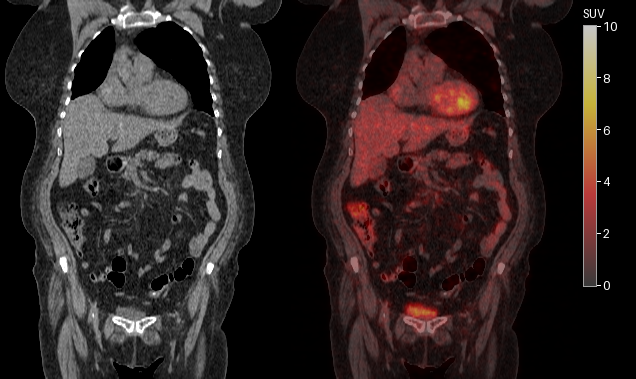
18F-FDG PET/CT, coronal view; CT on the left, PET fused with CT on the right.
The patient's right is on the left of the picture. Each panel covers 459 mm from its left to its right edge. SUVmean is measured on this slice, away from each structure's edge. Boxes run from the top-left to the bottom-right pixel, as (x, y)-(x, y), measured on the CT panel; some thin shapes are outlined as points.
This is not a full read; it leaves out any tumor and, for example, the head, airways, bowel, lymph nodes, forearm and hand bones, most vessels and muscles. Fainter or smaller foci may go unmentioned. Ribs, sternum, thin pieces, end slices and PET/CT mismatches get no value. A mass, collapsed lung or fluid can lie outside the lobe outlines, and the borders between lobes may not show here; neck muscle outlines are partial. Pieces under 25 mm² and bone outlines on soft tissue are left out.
The plane lies in the front part of the trunk.
On this slice:
Bladder: (116, 306)-(144, 320); SUV up to 5.6 here
Gallbladder: (78, 156)-(95, 177); mean SUV 1.8
Liver: outline (81, 96) (95, 96) (99, 99) (104, 113) (138, 116) (139, 118) (158, 120) (159, 122) (180, 123) (175, 127) (157, 128) (133, 147) (124, 151) (116, 151) (115, 153) (112, 153) (112, 146) (117, 137) (108, 138) (106, 141) (107, 153) (101, 157) (93, 157) (92, 155) (82, 157) (78, 161) (77, 177) (68, 185) (60, 187) (59, 173) (64, 157) (63, 128) (65, 114) (69, 103); mean SUV 2.4
Lower lobe of the left lung: (195, 98)-(212, 115)
Lower lobe of the right lung: (72, 96)-(76, 98)
Middle lobe of the right lung: (72, 75)-(104, 97); mean SUV 0.3
Upper lobe of the left lung: (136, 23)-(210, 102); mean SUV 0.4
Upper lobe of the right lung: (75, 26)-(113, 80); mean SUV 0.4
Pancreas: outline (140, 150) (156, 152) (158, 158) (152, 158) (151, 160) (143, 158) (135, 167) (132, 175) (126, 179) (122, 175) (126, 163) (135, 154) (138, 154) and (131, 191)-(135, 194); mean SUV 1.5
Stomach with its contents: (154, 128)-(176, 145); mean SUV 2.0
Heart muscle: (138, 77)-(188, 115); mean SUV 2.5
Right atrium: (98, 69)-(125, 106); mean SUV 1.8
Left ventricle: (149, 83)-(182, 110); mean SUV 4.2
Right ventricle: (124, 90)-(141, 110); mean SUV 1.4
Aorta: (114, 47)-(135, 85)
Left femoral artery: (175, 311)-(180, 324)
Right external iliac or femoral artery: (88, 302)-(95, 322)
Right femoral vein: (93, 310)-(97, 325)
Portal or splenic vein: (111, 137)-(116, 140)
Pulmonary trunk: (133, 54)-(152, 82); mean SUV 1.6
Left iliopsoas muscle: (189, 280)-(199, 314); mean SUV 1.1
Right iliopsoas muscle: (70, 276)-(86, 316); mean SUV 0.9
Left pubis: (136, 317)-(155, 333); mean SUV 1.4
Left iliac bone: (206, 263)-(213, 273)
Right pubis: (111, 315)-(133, 333); mean SUV 1.8
Right iliac bone: (59, 255)-(66, 271)
Right clavicle: (121, 8)-(126, 12)
Sternum: (122, 9)-(155, 27)
Right ribs: (93, 32)-(99, 38) and (79, 51)-(82, 55) and (71, 64)-(75, 70) and (67, 83)-(70, 89) and (65, 98)-(68, 104) and (61, 113)-(64, 117) and (57, 128)-(60, 136) and (57, 148)-(61, 155)
Left ribs: (166, 15)-(170, 20) and (184, 28)-(191, 33) and (199, 43)-(204, 52) and (206, 60)-(209, 65) and (209, 75)-(212, 83) and (211, 94)-(215, 100) and (214, 111)-(218, 117) and (218, 128)-(221, 136) and (218, 152)-(221, 158)
There is increased uptake outside the named organs at (67, 205)-(73, 211) and (62, 212)-(66, 215) (brightest of these: SUV up to 4.7 here).